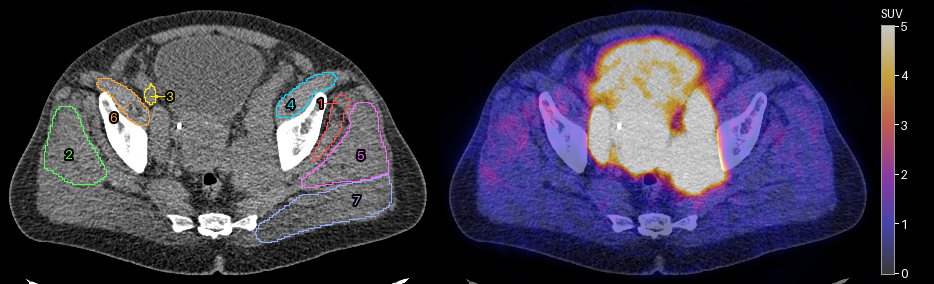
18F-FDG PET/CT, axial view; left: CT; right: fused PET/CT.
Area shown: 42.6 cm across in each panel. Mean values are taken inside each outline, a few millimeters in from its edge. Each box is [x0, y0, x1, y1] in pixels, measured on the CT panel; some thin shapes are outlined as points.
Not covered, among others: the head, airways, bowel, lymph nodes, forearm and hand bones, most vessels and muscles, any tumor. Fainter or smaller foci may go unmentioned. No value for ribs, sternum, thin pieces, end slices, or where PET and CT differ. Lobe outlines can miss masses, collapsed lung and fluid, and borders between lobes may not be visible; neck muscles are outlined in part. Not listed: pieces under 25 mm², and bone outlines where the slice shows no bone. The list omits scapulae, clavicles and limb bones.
Pelvis.
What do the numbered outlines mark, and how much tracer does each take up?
1: left gluteus minimus, SUVmean 1.2
2: right gluteus medius, SUVmean 1.3
3: right iliac vein
4: left iliopsoas, SUVmean 1.1
5: left gluteus medius, SUVmean 1.1
6: right iliopsoas, SUVmean 1.2
7: left gluteus maximus, SUVmean 0.9
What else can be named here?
Left iliac artery: [270, 75, 284, 93]
Right iliac artery: [136, 75, 149, 90]
Left iliac vein: [258, 85, 275, 113]
Right gluteus maximus: [39, 169, 171, 241]; SUVmean 0.9
Right gluteus minimus: outline 82,95 89,95 94,100 101,130 120,164 108,161 96,145 82,111; SUVmean 1.2
Left hip bone: [277, 93, 327, 170]; SUVmean 1.2
Right hip bone: [99, 91, 146, 172]; SUVmean 1.1
Sacrum: [197, 214, 256, 236] and [168, 216, 192, 232]; SUVmean 0.7
There is also increased uptake at [148, 40, 285, 193] (peak above SUV 5, the top of the scale).